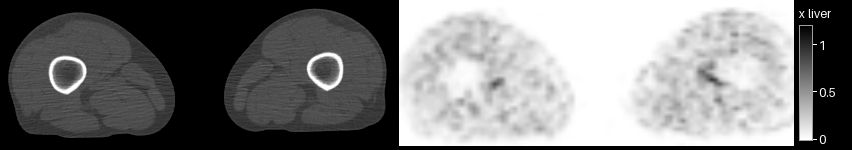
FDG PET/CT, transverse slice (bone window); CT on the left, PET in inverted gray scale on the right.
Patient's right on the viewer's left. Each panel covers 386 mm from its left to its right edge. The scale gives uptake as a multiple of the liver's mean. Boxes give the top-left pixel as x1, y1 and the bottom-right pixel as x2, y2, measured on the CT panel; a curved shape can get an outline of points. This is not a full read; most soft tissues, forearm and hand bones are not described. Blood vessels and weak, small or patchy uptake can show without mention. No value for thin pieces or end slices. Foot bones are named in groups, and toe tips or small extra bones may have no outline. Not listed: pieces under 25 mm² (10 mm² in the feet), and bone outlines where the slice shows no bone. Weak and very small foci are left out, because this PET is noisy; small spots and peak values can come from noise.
Thighs.
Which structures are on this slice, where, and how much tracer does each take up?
| Structure | Location | Uptake |
|---|---|---|
| left femur | x1=306 y1=51 x2=343 y2=91 | mean uptake 0.2 times the liver's |
| right femur | x1=48 y1=55 x2=86 y2=94 | mean uptake 0.1 times the liver's |